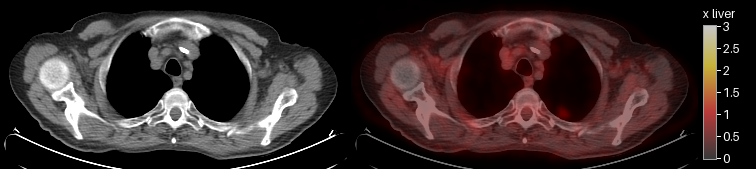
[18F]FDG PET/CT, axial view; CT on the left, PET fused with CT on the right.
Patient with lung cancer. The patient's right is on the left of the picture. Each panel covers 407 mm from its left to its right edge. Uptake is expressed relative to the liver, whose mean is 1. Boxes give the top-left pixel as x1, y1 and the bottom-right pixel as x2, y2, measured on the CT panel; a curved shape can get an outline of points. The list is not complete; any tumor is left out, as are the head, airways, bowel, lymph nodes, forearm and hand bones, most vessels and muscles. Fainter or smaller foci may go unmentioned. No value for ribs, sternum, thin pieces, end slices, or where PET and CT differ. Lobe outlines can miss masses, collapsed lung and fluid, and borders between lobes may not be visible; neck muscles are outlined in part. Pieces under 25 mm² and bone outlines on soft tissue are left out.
Lower neck and top of the chest.
[{"structure": "left upper lobe", "location": "x1=184 y1=37 x2=248 y2=121", "uptake": "mean uptake 0.1 times the liver's"}, {"structure": "right upper lobe", "location": "x1=107 y1=35 x2=171 y2=117", "uptake": "mean uptake 0.2 times the liver's"}, {"structure": "left deep back muscles", "location": "x1=178 y1=126 x2=201 y2=142", "uptake": "mean uptake 0.4 times the liver's"}, {"structure": "right deep back muscles", "location": "x1=147 y1=123 x2=169 y2=140", "uptake": "mean uptake 0.4 times the liver's"}, {"structure": "right humerus", "location": "x1=39 y1=58 x2=70 y2=92", "uptake": "mean uptake 0.2 times the liver's"}, {"structure": "left scapula", "location": "outline 286,89 293,89 296,99 293,104 282,109 266,144 262,143 266,132 263,128 244,134 233,132 239,125 269,113 278,96", "uptake": "mean uptake 0.3 times the liver's"}, {"structure": "right scapula", "location": "outline 71,82 74,90 83,98 85,109 93,114 79,116 77,127 80,138 75,135 66,119 66,103 52,95 52,92", "uptake": "mean uptake 0.3 times the liver's"}, {"structure": "sternum", "location": "x1=153 y1=17 x2=199 y2=36"}, {"structure": "vertebrae (parts of two levels)", "location": "x1=166 y1=88 x2=185 y2=98 and x1=148 y1=101 x2=201 y2=129"}, {"structure": "right ribs", "location": "x1=99 y1=56 x2=110 y2=91 and x1=156 y1=101 x2=162 y2=109 and outline 154,110 147,121 135,126 127,127 122,122 123,120 136,118"}, {"structure": "left ribs", "location": "x1=232 y1=43 x2=251 y2=79 and outline 190,102 199,115 219,123 227,124 226,128 218,130 203,123 198,115 190,109"}]